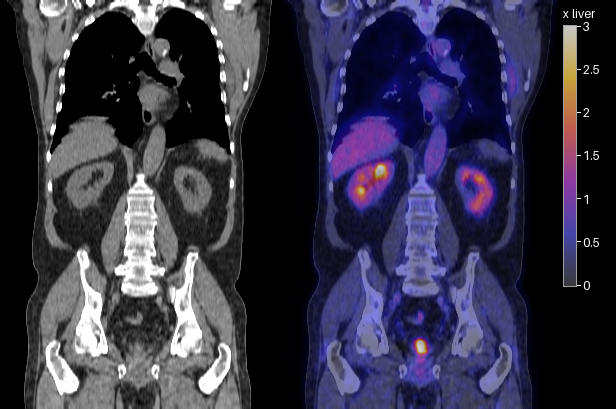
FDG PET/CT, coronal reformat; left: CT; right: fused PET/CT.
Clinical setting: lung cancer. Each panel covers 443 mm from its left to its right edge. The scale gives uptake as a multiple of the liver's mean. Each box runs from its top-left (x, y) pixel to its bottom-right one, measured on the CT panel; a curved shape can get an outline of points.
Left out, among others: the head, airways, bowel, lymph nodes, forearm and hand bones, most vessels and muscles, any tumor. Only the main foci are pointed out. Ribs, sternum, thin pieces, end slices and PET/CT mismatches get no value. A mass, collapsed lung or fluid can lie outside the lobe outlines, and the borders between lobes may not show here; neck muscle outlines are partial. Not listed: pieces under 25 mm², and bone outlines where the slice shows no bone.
The plane lies in the back part of the trunk.
Outlined structures:
- Left kidney: (174, 165) to (211, 211); mean uptake 1.4 times the liver's
- Right kidney: (67, 159) to (113, 208); mean uptake 1.4 times the liver's
- Liver: (51, 119) to (117, 177); mean uptake on this slice 1.0 times the whole liver's mean
- Left lower lobe: (166, 94) to (230, 152); mean uptake 0.2 times the liver's
- Right lower lobe: (51, 75) to (140, 152); mean uptake 0.3 times the liver's
- Left upper lobe: (155, 9) to (220, 102); mean uptake 0.2 times the liver's
- Right upper lobe: (65, 12) to (143, 83); mean uptake 0.2 times the liver's
- Spleen: (194, 140) to (227, 161)
- Left atrium: (141, 87) to (157, 105)
- Aorta: (144, 125) to (165, 174) and (155, 37) to (170, 52); mean uptake 0.8 times the liver's
- Pulmonary artery: (160, 62) to (181, 80); mean uptake 0.7 times the liver's
- Left gluteus medius: (194, 262) to (231, 342); mean uptake 0.3 times the liver's
- Right gluteus medius: (41, 259) to (77, 346); mean uptake 0.4 times the liver's
- Left gluteus minimus: outline (193, 303) (197, 303) (203, 321) (211, 331) (212, 339) (206, 339) (204, 336) (198, 318) (193, 311); mean uptake 0.4 times the liver's
- Right gluteus minimus: outline (80, 293) (83, 297) (83, 308) (80, 312) (79, 321) (74, 328) (72, 336) (69, 339) (62, 339) (62, 334) (70, 324) (70, 318); mean uptake 0.4 times the liver's
- Left psoas: (155, 200) to (176, 264); mean uptake 0.3 times the liver's
- Left iliacus: (177, 272) to (182, 283)
- Right psoas: (103, 200) to (124, 268); mean uptake 0.3 times the liver's
- Right iliopsoas: (88, 265) to (103, 289)
- Left ilium and acetabulum: (171, 253) to (201, 355); mean uptake 0.4 times the liver's
- Left inferior pubic (ischiopubic) ramus: (151, 365) to (158, 377)
- Right ilium and acetabulum: (76, 250) to (107, 355); mean uptake 0.5 times the liver's
- Right inferior pubic (ischiopubic) ramus: (118, 365) to (125, 377)
- Sacrum: (121, 284) to (157, 296); mean uptake 0.4 times the liver's
- Right clavicle: (86, 0) to (94, 5)
- Left femur: (199, 343) to (230, 392) and (181, 334) to (201, 352); mean uptake 0.2 times the liver's
- Right femur: (45, 340) to (77, 396) and (75, 331) to (96, 352); mean uptake 0.2 times the liver's
- Left humerus: (222, 0) to (241, 5)
- Right humerus: (40, 0) to (66, 15); mean uptake 0.2 times the liver's
- Left scapula: (224, 3) to (233, 8) and (244, 81) to (247, 86)
- Right scapula: (73, 0) to (79, 5)
- Vertebrae (parts of 8 levels): (131, 0) to (137, 2) and (122, 0) to (165, 18) and (137, 19) to (154, 33) and (128, 178) to (152, 196) and (125, 197) to (156, 218) and (125, 219) to (155, 239) and (124, 240) to (155, 261) and (115, 262) to (163, 280); mean uptake 0.5 times the liver's
- Right ribs: (110, 0) to (121, 8) and (85, 16) to (94, 24) and (133, 19) to (135, 24) and (73, 34) to (77, 40) and (64, 50) to (69, 58) and (59, 69) to (63, 77) and (60, 84) to (63, 93) and (56, 103) to (61, 111) and (51, 125) to (55, 133) and (47, 153) to (50, 161) and (48, 181) to (50, 189)
- Left ribs: (163, 0) to (183, 8) and (196, 12) to (203, 18) and (211, 28) to (216, 33) and (217, 41) to (222, 49) and (218, 56) to (223, 61) and (220, 72) to (225, 80) and (221, 91) to (225, 102) and (226, 116) to (229, 124) and (230, 144) to (233, 152) and (230, 181) to (233, 186)
Increased uptake in or close to the left kidney lies at (195, 178) to (201, 180); peak uptake 2.2 times the liver's mean. Increased uptake in or close to the right kidney lies at (76, 187) to (83, 196) and (93, 165) to (105, 177); brightest of these: peak over 3 x liver, where the scale ends.
There is also increased uptake at (135, 340) to (145, 352) (peak over 3 x liver, where the scale ends).